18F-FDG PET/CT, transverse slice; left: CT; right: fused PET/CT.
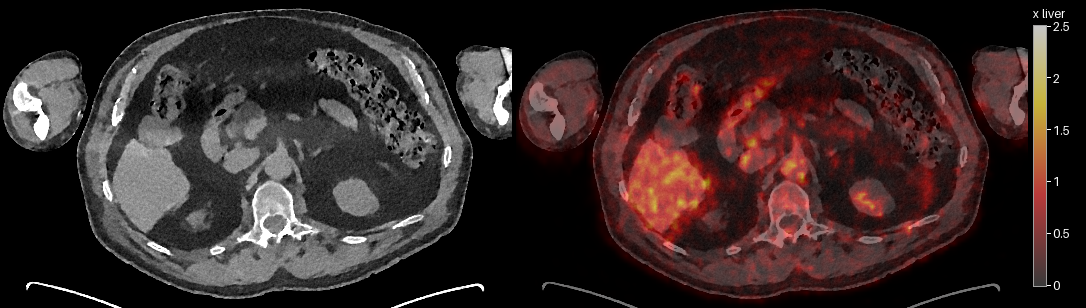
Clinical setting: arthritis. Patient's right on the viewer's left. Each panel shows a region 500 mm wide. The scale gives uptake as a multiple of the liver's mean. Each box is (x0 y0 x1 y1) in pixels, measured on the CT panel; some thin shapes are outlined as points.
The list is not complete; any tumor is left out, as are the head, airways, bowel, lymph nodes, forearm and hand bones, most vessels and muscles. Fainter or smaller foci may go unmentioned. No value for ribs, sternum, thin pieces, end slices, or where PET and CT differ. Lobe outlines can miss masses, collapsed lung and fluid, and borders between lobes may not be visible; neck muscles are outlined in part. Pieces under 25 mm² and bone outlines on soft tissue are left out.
Abdomen.
Outlined structures:
Left adrenal gland: (310 146 329 155)
Gallbladder: (138 116 181 147); mean uptake 0.3 times the liver's
Left kidney: (333 178 380 215)
Right kidney: (184 208 206 226)
Liver: (112 139 188 231); mean uptake on this slice 1.0 times the whole liver's mean
Pancreas: (226 103 263 138); mean uptake 0.3 times the liver's
Stomach: (226 93 241 103)
Aorta: (264 152 292 178); mean uptake 1.0 times the liver's
Inferior vena cava: (224 149 251 172); mean uptake 0.8 times the liver's
Portal and splenic vein: (245 113 266 137)
Left deep back muscles: (286 236 360 275); mean uptake 0.2 times the liver's
Right deep back muscles: (191 247 274 281); mean uptake 0.3 times the liver's
Left humerus: (494 67 511 125); mean uptake 0.3 times the liver's
Right humerus: (14 81 49 140); mean uptake 0.2 times the liver's
Vertebrae (parts of two levels): (237 180 317 244) and (263 240 267 246); mean uptake 0.6 times the liver's
Right ribs: (112 105 122 124) and (103 180 111 199) and (147 242 170 253) and (211 247 223 253)
Left ribs: (445 147 450 166) and (392 214 424 227) and (343 236 365 243)